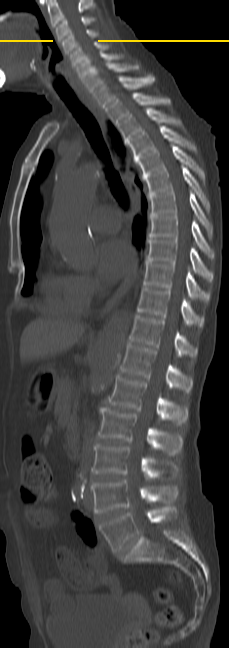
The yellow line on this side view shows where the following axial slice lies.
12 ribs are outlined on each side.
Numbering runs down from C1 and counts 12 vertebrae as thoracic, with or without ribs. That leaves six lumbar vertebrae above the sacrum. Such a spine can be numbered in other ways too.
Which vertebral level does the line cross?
The line runs through the body of C4.
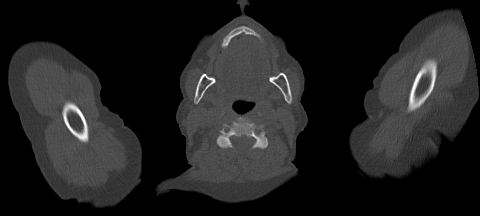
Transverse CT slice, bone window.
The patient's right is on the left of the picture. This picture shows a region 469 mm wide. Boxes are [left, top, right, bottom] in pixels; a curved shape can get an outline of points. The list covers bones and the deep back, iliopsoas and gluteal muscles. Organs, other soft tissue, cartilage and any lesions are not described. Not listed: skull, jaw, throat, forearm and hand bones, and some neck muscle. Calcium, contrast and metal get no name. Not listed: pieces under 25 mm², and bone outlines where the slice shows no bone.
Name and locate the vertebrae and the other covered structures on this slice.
C4: [217, 123, 267, 148]. Left humerus: [407, 59, 436, 113]. Right humerus: [63, 102, 89, 144].